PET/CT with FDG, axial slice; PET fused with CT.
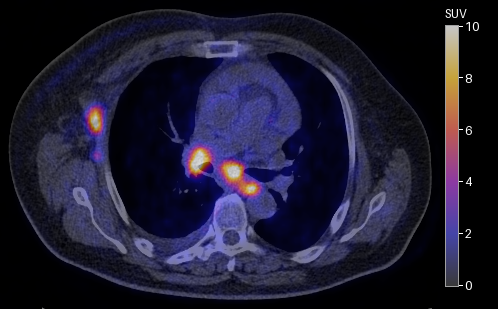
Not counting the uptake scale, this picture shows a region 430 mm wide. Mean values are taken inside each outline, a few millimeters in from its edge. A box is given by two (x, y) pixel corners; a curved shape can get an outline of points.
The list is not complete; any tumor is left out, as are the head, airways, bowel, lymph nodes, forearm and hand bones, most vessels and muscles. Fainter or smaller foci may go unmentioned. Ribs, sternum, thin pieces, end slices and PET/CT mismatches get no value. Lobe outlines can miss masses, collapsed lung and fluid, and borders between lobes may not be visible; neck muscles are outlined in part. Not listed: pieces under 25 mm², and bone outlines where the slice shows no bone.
Chest.
Left lower lobe (255, 191)-(330, 250) and (272, 191)-(281, 206): SUVmean 0.6. The right lower lobe is at (116, 168)-(221, 236), SUVmean 0.5. The right middle lobe is at (116, 148)-(151, 178). The left upper lobe is at (269, 54)-(348, 217), SUVmean 0.5. The right upper lobe is at (110, 58)-(220, 180), SUVmean 0.5. Aorta (202, 93)-(237, 127) and (247, 188)-(275, 218): SUVmean 1.3. Pulmonary artery outline (253, 98) (266, 99) (269, 109) (260, 134) (252, 143) (229, 155) (195, 164) (185, 163) (185, 153) (190, 148) (206, 144) (231, 128) (238, 121) (245, 102): SUVmean 1.4. Left deep back muscles, (236, 253)-(275, 274), SUVmean 0.7. The right deep back muscles are at (190, 253)-(226, 275), SUVmean 0.8. Left scapula at outline (381, 192) (384, 193) (385, 199) (380, 208) (373, 212) (364, 225) (351, 237) (341, 240) (365, 221) (371, 200). Right scapula at outline (77, 187) (85, 191) (96, 224) (106, 235) (118, 241) (125, 252) (100, 232) (92, 221) (89, 209) (76, 201) (73, 190). Sternum at (203, 41)-(239, 57). The vertebrae (parts of two levels) are at (197, 195)-(264, 260) and (228, 259)-(233, 269), SUVmean 1.5. The right ribs are at outline (107, 171) (109, 171) (118, 197) (126, 211) (127, 224) (119, 214) (108, 189) and outline (210, 226) (213, 236) (204, 240) (189, 260) (178, 263) (163, 260) (196, 245) (207, 234) and (136, 239)-(152, 255). The left ribs are at outline (324, 70) (337, 82) (351, 113) (354, 138) (352, 166) (341, 99) and (330, 201)-(348, 234) and (248, 227)-(253, 236) and (290, 246)-(323, 261).
An area of increased uptake lies in the chest, near the midline, next to the pulmonary artery and the right lower lobe, covering (186, 146)-(260, 197); peak above SUV 10, the top of the scale. Focal uptake in the chest, right of the midline, at (84, 104)-(104, 136): peak above SUV 10, the top of the scale. There is a focus of increased uptake in the chest, right of the midline (peak SUV 3.7 in this picture), at (93, 151)-(101, 159).